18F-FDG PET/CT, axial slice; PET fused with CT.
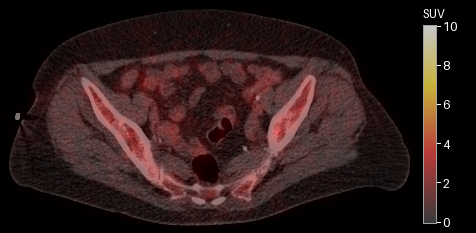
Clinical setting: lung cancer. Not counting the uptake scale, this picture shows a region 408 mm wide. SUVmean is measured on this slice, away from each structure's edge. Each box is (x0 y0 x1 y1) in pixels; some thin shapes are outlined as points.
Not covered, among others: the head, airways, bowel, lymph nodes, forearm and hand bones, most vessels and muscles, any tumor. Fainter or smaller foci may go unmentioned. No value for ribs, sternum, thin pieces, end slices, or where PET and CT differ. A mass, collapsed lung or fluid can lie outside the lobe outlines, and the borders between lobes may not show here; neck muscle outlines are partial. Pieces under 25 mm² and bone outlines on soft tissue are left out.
Pelvic level.
| Structure | Location | Uptake |
|---|---|---|
| left iliac artery | (255 92 260 99) | - |
| left iliac vein | (252 103 262 114) | - |
| right iliac vein | (149 108 157 122) | - |
| left gluteus maximus | outline 345,140 353,148 353,158 298,179 267,201 254,201 255,192 289,165 | mean SUV 0.6 |
| right gluteus maximus | outline 66,154 90,157 135,182 151,186 167,200 167,205 158,207 77,173 64,159 | mean SUV 0.6 |
| left gluteus medius | (288 82 359 159) | mean SUV 0.8 |
| right gluteus medius | outline 63,91 70,94 82,124 122,157 127,162 125,167 99,156 78,155 58,147 52,135 51,106 | mean SUV 0.8 |
| left gluteus minimus | outline 323,80 333,82 324,108 304,135 297,136 298,128 314,102 317,86 | mean SUV 0.9 |
| right gluteus minimus | outline 74,85 82,89 91,110 113,134 116,145 109,144 84,118 72,96 | mean SUV 0.9 |
| left iliopsoas muscle | outline 312,62 316,63 316,70 305,75 281,107 269,110 263,105 261,92 276,88 | mean SUV 0.9 |
| right iliopsoas muscle | outline 88,74 93,74 101,83 121,94 129,97 144,95 148,103 144,118 132,121 117,110 | mean SUV 1.0 |
| left iliac bone | outline 308,75 313,75 314,85 307,113 290,141 270,157 267,170 258,173 257,169 271,155 268,132 272,117 292,98 | mean SUV 2.4 |
| right iliac bone | outline 83,77 90,80 117,111 136,123 147,137 151,158 157,166 156,181 141,173 114,134 95,114 81,82 | mean SUV 2.2 |
| sacrum | outline 161,168 180,185 197,183 203,188 224,185 220,189 224,201 212,204 212,197 208,195 205,202 197,204 192,201 194,191 191,188 185,189 184,196 171,198 171,192 158,184 and (231 171 256 199) | mean SUV 1.6 |